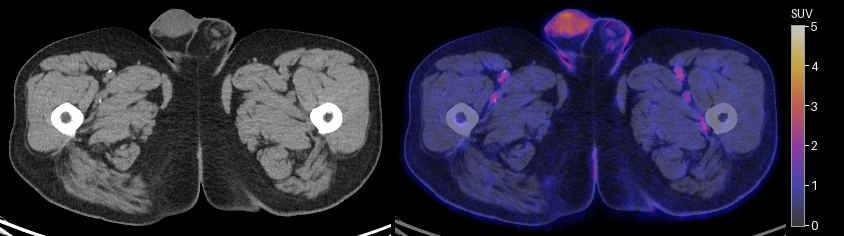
[18F]FDG PET/CT, transverse slice; CT on the left, PET fused with CT on the right.
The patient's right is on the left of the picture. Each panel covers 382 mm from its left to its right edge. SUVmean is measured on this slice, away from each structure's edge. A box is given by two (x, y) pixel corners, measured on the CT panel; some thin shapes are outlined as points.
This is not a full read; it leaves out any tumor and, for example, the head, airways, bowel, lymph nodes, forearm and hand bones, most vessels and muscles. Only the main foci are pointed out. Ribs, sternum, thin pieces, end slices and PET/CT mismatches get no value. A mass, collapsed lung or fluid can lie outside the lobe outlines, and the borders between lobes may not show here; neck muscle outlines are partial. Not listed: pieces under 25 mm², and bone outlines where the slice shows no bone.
Upper thighs.
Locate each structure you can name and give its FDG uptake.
Left gluteus maximus (296, 158)-(326, 189): mean SUV 0.5. Right gluteus maximus (63, 153)-(139, 205): mean SUV 0.5. Left femur (310, 102)-(342, 133): mean SUV 0.4. Right femur, (51, 103)-(83, 134), mean SUV 0.7.